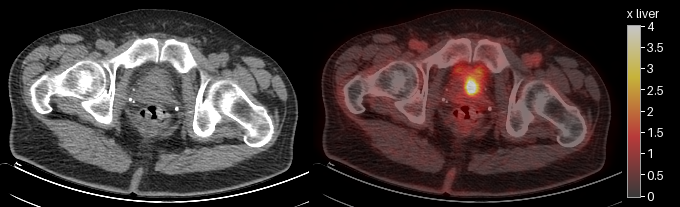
FDG PET/CT, axial slice; left: CT; right: fused PET/CT.
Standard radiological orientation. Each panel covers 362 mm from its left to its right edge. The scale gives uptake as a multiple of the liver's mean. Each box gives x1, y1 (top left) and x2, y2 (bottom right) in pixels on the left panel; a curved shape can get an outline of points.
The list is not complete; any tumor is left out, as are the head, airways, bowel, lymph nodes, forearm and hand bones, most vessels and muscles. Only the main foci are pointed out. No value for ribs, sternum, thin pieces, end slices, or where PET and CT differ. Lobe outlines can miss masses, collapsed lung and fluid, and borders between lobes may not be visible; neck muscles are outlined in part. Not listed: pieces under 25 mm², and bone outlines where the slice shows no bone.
Pelvic level.
| Structure | Location | Uptake |
|---|---|---|
| urinary bladder | x1=149 y1=66 x2=166 y2=76 | - |
| left femoral artery | x1=220 y1=53 x2=228 y2=62 | - |
| right femoral artery | x1=96 y1=40 x2=104 y2=48 | - |
| left femoral vein | x1=208 y1=53 x2=220 y2=63 | - |
| right femoral vein | x1=104 y1=41 x2=113 y2=49 | - |
| left gluteus maximus | x1=159 y1=145 x2=252 y2=174 | mean uptake 0.3 times the liver's |
| right gluteus maximus | x1=44 y1=119 x2=127 y2=171 | mean uptake 0.4 times the liver's |
| left iliopsoas | x1=232 y1=67 x2=257 y2=98 | mean uptake 0.3 times the liver's |
| right iliopsoas | x1=65 y1=45 x2=88 y2=58 | mean uptake 0.4 times the liver's |
| left acetabulum and ischium | x1=193 y1=73 x2=220 y2=136 | mean uptake 0.3 times the liver's |
| left pubic bone | x1=160 y1=40 x2=194 y2=72 | mean uptake 0.6 times the liver's |
| right hip bone | outline 139,39 155,40 157,55 154,59 146,59 133,67 121,67 116,72 111,121 100,122 82,103 101,94 110,85 109,72 102,62 119,56 | mean uptake 0.5 times the liver's |
| left femur | x1=207 y1=80 x2=272 y2=147 | mean uptake 0.2 times the liver's |
| right femur | x1=31 y1=60 x2=105 y2=113 | mean uptake 0.2 times the liver's |
There is also increased uptake at x1=151 y1=75 x2=166 y2=95 (peak above 4 times the liver's mean, the top of the scale).